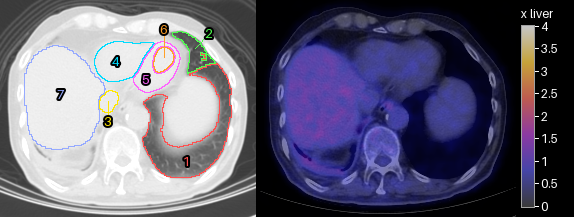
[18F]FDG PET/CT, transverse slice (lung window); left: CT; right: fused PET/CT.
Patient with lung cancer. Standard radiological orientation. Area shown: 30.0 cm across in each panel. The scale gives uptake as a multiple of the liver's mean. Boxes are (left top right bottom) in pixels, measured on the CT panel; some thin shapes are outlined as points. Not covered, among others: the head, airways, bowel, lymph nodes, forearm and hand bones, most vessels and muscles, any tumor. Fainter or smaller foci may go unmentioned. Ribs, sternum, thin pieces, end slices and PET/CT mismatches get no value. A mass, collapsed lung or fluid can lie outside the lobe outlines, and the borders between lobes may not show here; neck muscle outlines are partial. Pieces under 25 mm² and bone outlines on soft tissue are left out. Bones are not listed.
Lower chest and upper abdomen.
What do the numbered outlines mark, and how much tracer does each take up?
1: left lower lobe, mean uptake 0.3 times the liver's
2: left upper lobe
3: inferior vena cava, mean uptake 0.8 times the liver's
4: right ventricle, mean uptake 0.6 times the liver's
5: myocardium
6: left ventricle
7: liver, mean uptake on this slice 1.0 times the whole liver's mean
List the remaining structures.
Spleen: (166 79 214 137); mean uptake 0.6 times the liver's
Aorta: (125 106 149 128); mean uptake 0.8 times the liver's
Left deep back muscles: (126 176 171 194); mean uptake 0.6 times the liver's
Right deep back muscles: (81 177 116 193); mean uptake 0.6 times the liver's